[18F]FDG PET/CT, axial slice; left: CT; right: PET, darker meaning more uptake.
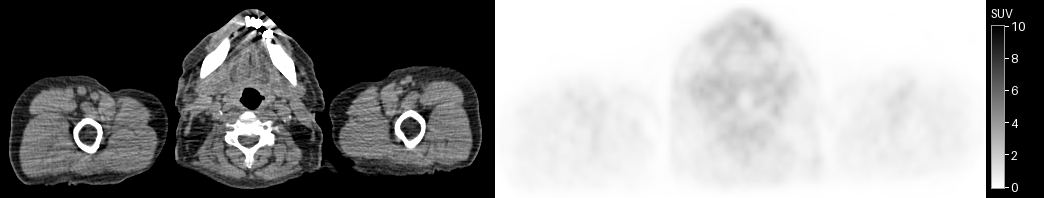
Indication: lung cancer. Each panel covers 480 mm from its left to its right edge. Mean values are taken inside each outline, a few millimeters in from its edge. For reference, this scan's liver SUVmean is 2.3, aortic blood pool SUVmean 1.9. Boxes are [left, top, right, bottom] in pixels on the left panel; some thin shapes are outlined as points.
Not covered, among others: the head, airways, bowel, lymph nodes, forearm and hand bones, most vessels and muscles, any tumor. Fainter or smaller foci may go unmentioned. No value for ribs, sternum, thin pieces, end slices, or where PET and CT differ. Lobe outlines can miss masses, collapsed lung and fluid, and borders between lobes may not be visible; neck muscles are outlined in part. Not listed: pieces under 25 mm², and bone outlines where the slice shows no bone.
Level of the middle cervical spine.
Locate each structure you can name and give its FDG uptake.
Anatomy and uptake:
- Left humerus: [395, 110, 424, 149]; mean SUV 0.7
- Right humerus: [74, 118, 102, 154]; mean SUV 0.7
- Cervical vertebrae (parts of two levels): [240, 112, 255, 119] and outline 257,120 271,122 273,142 260,145 251,155 248,167 245,152 226,142 226,132 234,131 231,125 226,125 237,122 250,125